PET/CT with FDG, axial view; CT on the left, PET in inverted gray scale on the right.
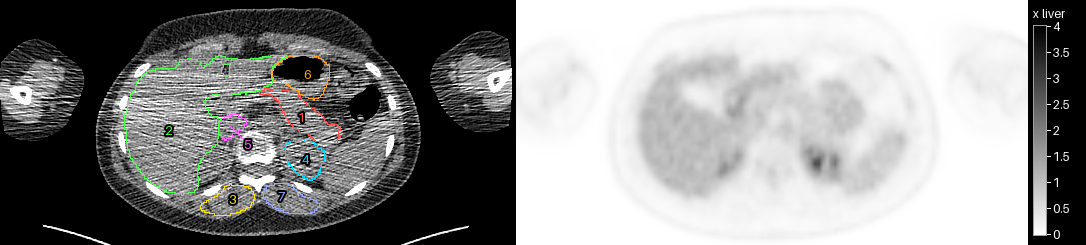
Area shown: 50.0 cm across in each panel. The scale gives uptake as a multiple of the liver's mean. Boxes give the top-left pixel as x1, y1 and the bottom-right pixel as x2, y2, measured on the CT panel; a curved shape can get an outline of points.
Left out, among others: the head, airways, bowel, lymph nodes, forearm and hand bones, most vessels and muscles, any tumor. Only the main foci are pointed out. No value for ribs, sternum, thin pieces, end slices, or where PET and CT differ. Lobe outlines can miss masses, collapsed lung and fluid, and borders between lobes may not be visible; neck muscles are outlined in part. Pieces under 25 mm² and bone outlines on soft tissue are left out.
The slice passes through the abdomen.
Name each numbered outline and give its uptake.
1: pancreas, about 0.7 x liver
2: liver, mean uptake on this slice 0.9 times the whole liver's mean
3: right paraspinal muscles, about 0.2 x liver
4: left kidney, about 1.6 x liver
5: IVC, about 0.8 x liver
6: stomach with its contents, about 0.3 x liver
7: left paraspinal muscles, about 0.2 x liver
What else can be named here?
Right kidney: x1=199 y1=151 x2=225 y2=173
Spleen: x1=322 y1=118 x2=387 y2=190; about 0.7 x liver
Aorta: x1=259 y1=116 x2=281 y2=135; about 0.8 x liver
Left humerus: x1=487 y1=70 x2=511 y2=92; about 0.2 x liver
Right humerus: x1=10 y1=86 x2=32 y2=104; about 0.2 x liver
Vertebra: x1=249 y1=156 x2=273 y2=162 and x1=240 y1=176 x2=274 y2=192
Right ribs: x1=135 y1=63 x2=150 y2=76 and x1=120 y1=96 x2=126 y2=108 and x1=118 y1=131 x2=125 y2=151 and x1=146 y1=182 x2=166 y2=196 and x1=203 y1=186 x2=217 y2=195
Left ribs: x1=366 y1=63 x2=379 y2=75 and x1=388 y1=94 x2=394 y2=108 and x1=386 y1=136 x2=393 y2=155 and x1=346 y1=182 x2=365 y2=195 and x1=295 y1=183 x2=311 y2=192
Increased uptake in or close to the left kidney lies at x1=296 y1=157 x2=305 y2=169; up to 2.8 x liver.